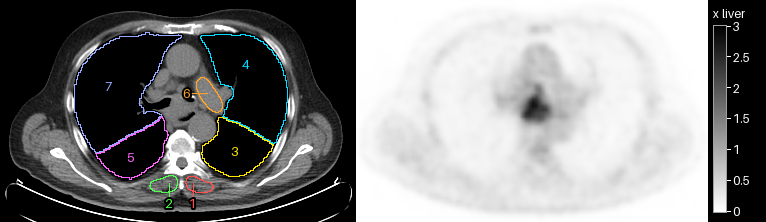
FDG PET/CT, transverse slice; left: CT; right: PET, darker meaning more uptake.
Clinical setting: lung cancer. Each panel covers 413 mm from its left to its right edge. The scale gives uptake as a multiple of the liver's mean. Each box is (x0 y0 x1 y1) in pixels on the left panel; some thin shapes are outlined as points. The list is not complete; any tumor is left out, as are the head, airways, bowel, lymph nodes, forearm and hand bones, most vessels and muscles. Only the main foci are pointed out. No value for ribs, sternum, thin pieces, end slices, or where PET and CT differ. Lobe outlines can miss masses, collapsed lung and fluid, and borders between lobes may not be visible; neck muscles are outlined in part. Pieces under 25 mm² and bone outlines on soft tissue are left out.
Chest.
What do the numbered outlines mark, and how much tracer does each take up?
1: left deep back muscles, mean uptake 0.4 times the liver's
2: right deep back muscles, mean uptake 0.3 times the liver's
3: left lower lobe, mean uptake 0.1 times the liver's
4: left upper lobe, mean uptake 0.1 times the liver's
5: right lower lobe, mean uptake 0.2 times the liver's
6: pulmonary artery, mean uptake 0.7 times the liver's
7: right upper lobe, mean uptake 0.2 times the liver's
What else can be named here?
Aorta: (167 44 199 76) and (188 112 216 142); mean uptake 0.7 times the liver's
Left scapula: outline 305,144 309,145 311,149 295,156 287,168 278,175 259,184 264,179 275,175 285,168 297,150
Right scapula: outline 54,148 60,148 79,172 96,182 105,184 110,190 79,174 64,158 54,156 51,153 51,150
Sternum: (166 24 197 33)
Vertebrae (parts of two levels): (164 131 207 179) and (180 180 182 188)
Right ribs: (76 45 96 67) and (67 95 73 111) and (74 130 86 154)
Left ribs: (264 38 284 64) and (287 98 293 119) and (272 135 285 162) and (195 153 202 166)
Focal uptake in the chest, near the midline, at (165 85 195 122): peak uptake 2.8 times the liver's mean.